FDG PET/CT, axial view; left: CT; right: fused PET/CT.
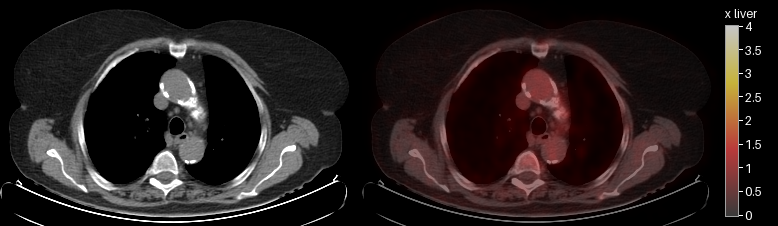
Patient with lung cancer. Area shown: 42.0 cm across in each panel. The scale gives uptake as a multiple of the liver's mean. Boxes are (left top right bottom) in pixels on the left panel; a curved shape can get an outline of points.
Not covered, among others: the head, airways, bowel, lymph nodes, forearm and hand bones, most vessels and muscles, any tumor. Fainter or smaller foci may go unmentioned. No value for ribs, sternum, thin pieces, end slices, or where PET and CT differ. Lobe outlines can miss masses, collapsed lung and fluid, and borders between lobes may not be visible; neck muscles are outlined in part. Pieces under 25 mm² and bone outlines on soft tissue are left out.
Chest.
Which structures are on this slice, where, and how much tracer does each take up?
Left upper lobe, (187 57 259 184), mean uptake 0.2 times the liver's. Right upper lobe, (85 52 175 183), mean uptake 0.2 times the liver's. Aorta (163 70 191 100) and (180 136 204 161): mean uptake 0.8 times the liver's. Left deep back muscles, (171 187 197 200), mean uptake 0.3 times the liver's. The right deep back muscles are at (133 187 162 201), mean uptake 0.4 times the liver's. Left scapula: outline 290,145 293,145 295,148 282,154 281,165 257,186 256,193 239,197 238,195 240,193 251,191 279,165 280,155 283,149. The right scapula is at (47 149 86 191). Sternum: (169 44 185 57). Vertebra (152 152 177 174) and (149 179 181 193): mean uptake 0.8 times the liver's. Right ribs: (95 49 134 87) and (79 123 85 154) and (144 170 150 178) and (92 173 115 189). Left ribs: (249 87 261 108) and (259 131 265 152) and (231 167 252 186).